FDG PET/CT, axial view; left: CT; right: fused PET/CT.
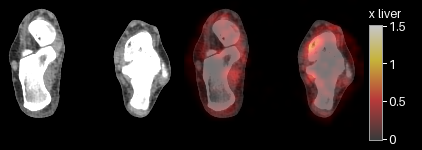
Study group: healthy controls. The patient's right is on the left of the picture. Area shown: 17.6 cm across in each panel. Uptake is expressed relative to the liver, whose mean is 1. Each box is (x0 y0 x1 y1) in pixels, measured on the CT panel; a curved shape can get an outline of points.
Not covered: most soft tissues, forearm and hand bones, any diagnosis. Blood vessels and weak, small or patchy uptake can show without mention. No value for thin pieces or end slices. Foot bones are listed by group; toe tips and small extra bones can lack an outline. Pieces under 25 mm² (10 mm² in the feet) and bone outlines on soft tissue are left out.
Ankle or foot level.
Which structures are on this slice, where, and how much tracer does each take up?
The left fibula is at (160 65 165 76). Left tarsal bones, (122 32 160 109), mean uptake 0.2 times the liver's. The right tarsal bones are at (19 18 55 110), mean uptake 0.1 times the liver's.